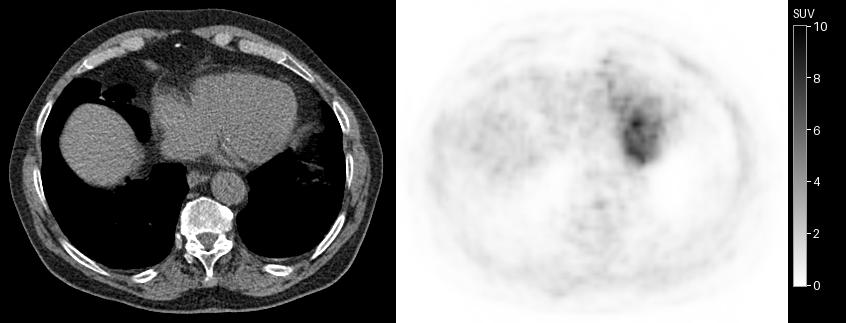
[18F]FDG PET/CT, transverse slice; left: CT; right: PET, darker meaning more uptake.
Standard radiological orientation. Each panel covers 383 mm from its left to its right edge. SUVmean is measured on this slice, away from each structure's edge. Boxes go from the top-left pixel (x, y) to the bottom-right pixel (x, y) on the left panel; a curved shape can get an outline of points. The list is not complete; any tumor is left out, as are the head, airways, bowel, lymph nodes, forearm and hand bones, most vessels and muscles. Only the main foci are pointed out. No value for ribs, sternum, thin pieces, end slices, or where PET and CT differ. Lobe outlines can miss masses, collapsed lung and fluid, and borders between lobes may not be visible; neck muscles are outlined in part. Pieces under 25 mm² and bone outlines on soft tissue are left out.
Level of the lung bases and upper abdomen.
[{"structure": "liver", "location": "(62, 104) to (138, 183)", "uptake": "SUVmean 1.5"}, {"structure": "left lower lobe", "location": "(237, 147) to (345, 257)", "uptake": "SUVmean 0.4"}, {"structure": "right lower lobe", "location": "(42, 139) to (187, 269)", "uptake": "SUVmean 0.4"}, {"structure": "right middle lobe", "location": "outline (80, 79) (98, 84) (100, 99) (105, 98) (103, 93) (116, 86) (132, 87) (130, 105) (147, 116) (144, 140) (137, 137) (133, 127) (115, 109) (96, 101) (82, 101) (65, 116) (58, 138) (42, 145) (43, 130) (56, 102) (72, 81)", "uptake": "SUVmean 0.7"}, {"structure": "left upper lobe", "location": "(317, 104) to (341, 149)"}, {"structure": "myocardium", "location": "outline (269, 81) (284, 82) (292, 87) (298, 98) (298, 120) (278, 154) (262, 163) (248, 165) (237, 160) (236, 156) (258, 152) (276, 137) (290, 114) (290, 95) (278, 88) (263, 92) (228, 129) (222, 143) (216, 140) (214, 129) (243, 96)", "uptake": "SUVmean 2.8"}, {"structure": "right atrium", "location": "(153, 98) to (210, 157)", "uptake": "SUVmean 1.2"}, {"structure": "left ventricle", "location": "(222, 89) to (290, 157)", "uptake": "SUVmean 4.0"}, {"structure": "right ventricle", "location": "(185, 72) to (272, 129)", "uptake": "SUVmean 2.4"}, {"structure": "aorta", "location": "(211, 172) to (247, 205)", "uptake": "SUVmean 0.9"}, {"structure": "inferior vena cava", "location": "(160, 141) to (193, 158)"}, {"structure": "left deep back muscles", "location": "(217, 258) to (268, 291)", "uptake": "SUVmean 1.0"}, {"structure": "right deep back muscles", "location": "(145, 263) to (201, 297)", "uptake": "SUVmean 1.1"}, {"structure": "vertebrae (parts of two levels)", "location": "(182, 198) to (232, 248) and (214, 235) to (230, 245) and outline (229, 244) (232, 246) (230, 249) (213, 263) (210, 275) (202, 261) (186, 251) (186, 247) (196, 247) (210, 252) (216, 247) and (185, 255) to (190, 262)", "uptake": "SUVmean 1.1"}, {"structure": "right ribs", "location": "(80, 64) to (91, 68) and (36, 102) to (50, 134) and (34, 170) to (45, 206) and (177, 235) to (180, 244) and outline (63, 243) (67, 243) (78, 250) (108, 275) (83, 265) (66, 251) and (134, 269) to (156, 282)"}, {"structure": "left ribs", "location": "(279, 55) to (313, 81) and (334, 102) to (349, 132) and (346, 156) to (352, 186) and outline (342, 215) (341, 226) (332, 242) (319, 254) (311, 258) (323, 239) (333, 229) (337, 219) and (263, 264) to (290, 274)"}]